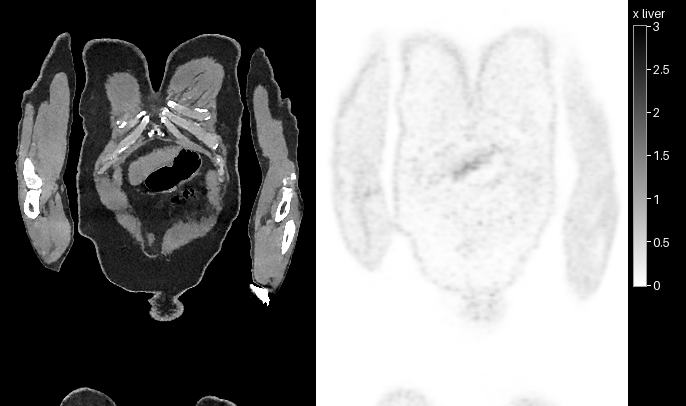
18F-FDG PET/CT, coronal slice; left: CT; right: PET, darker meaning more uptake.
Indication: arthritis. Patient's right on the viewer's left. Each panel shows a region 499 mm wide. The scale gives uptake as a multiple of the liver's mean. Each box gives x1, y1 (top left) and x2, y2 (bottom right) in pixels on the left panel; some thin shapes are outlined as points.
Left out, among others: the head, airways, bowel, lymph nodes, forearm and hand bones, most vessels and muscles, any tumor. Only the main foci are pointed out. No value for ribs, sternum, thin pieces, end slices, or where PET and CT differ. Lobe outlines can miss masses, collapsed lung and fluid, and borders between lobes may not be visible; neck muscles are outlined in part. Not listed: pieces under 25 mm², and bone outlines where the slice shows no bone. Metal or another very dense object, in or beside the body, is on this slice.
The plane lies in the front part of the trunk.
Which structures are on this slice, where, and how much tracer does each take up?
Liver at x1=128 y1=145 x2=181 y2=184. Stomach with its contents x1=143 y1=147 x2=202 y2=191: about 0.2 x liver. Left humerus at x1=290 y1=172 x2=295 y2=180 and x1=283 y1=179 x2=286 y2=185. The right humerus is at x1=23 y1=156 x2=40 y2=188, about 0.2 x liver.